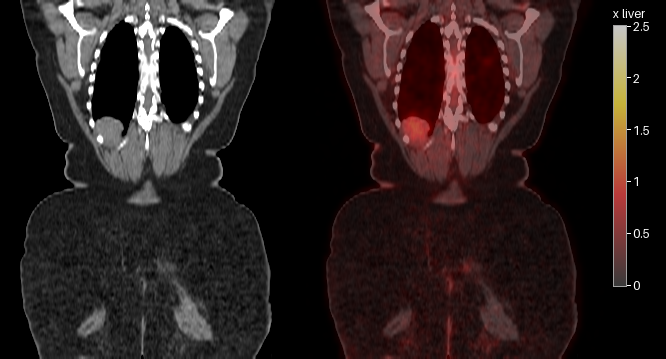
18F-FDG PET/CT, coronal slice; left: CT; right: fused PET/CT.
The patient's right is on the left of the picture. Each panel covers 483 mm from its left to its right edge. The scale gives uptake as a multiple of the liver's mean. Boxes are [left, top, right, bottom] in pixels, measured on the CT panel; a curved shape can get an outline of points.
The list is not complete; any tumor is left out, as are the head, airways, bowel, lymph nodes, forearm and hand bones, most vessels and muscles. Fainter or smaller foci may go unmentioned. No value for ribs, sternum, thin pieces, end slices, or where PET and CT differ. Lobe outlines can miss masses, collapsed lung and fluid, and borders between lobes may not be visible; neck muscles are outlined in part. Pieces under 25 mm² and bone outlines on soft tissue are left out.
The plane lies in the back part of the trunk.
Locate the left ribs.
Outline 167,19 176,19 176,21 181,22 182,25 186,25 186,27 189,28 189,30 191,31 191,33 187,33 187,31 183,30 182,27 178,27 177,24 171,24 171,22 167,21 and [158, 28, 163, 33] and [192, 41, 197, 49] and [155, 41, 159, 46] and [155, 50, 158, 58] and [196, 56, 200, 61] and [197, 66, 202, 74] and [200, 81, 203, 90] and [156, 81, 159, 86] and [156, 94, 159, 102] and [199, 97, 202, 105] and [195, 109, 198, 118] and [160, 112, 166, 118] and [183, 122, 190, 130].
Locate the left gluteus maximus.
At [177, 300, 207, 336] and [173, 278, 176, 283].
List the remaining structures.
Left upper lobe: [161, 28, 193, 58]; mean uptake 0.3 times the liver's
Right scapula: outline 70,0 73,18 79,27 83,28 84,31 95,31 95,33 90,33 89,36 83,36 79,44 79,61 83,74 79,74 78,71 78,31 72,27 60,8 65,3 69,3
Left deep back muscles: [150, 125, 180, 171] and [150, 0, 165, 24]; mean uptake 0.3 times the liver's
Left lower lobe: [160, 47, 198, 121]; mean uptake 0.3 times the liver's
Right gluteus maximus: [82, 312, 101, 333]
Right deep back muscles: [109, 128, 143, 177] and [128, 0, 143, 24]; mean uptake 0.4 times the liver's
Liver: [96, 119, 122, 139]; here 1.0 times the whole liver's mean
Left scapula: outline 221,9 228,9 231,12 231,18 225,22 214,37 216,74 215,83 211,83 211,78 214,74 213,47 210,41 206,40 205,36 200,36 200,34 209,34 213,28 217,27
Vertebrae (parts of 11 levels): [145, 3, 148, 8] and [145, 12, 148, 21] and [132, 16, 137, 24] and [159, 16, 163, 21] and [142, 22, 152, 30] and [139, 28, 144, 36] and [149, 31, 158, 36] and [140, 41, 142, 55] and [152, 41, 153, 52] and [149, 53, 156, 68] and [141, 56, 147, 68] and [141, 69, 156, 80] and [140, 81, 147, 93] and [150, 81, 156, 93] and [140, 97, 143, 105] and [152, 97, 155, 111] and [137, 109, 161, 130] and [145, 137, 147, 149]
Right lower lobe: [92, 50, 136, 127]; mean uptake 0.3 times the liver's
Right ribs: [125, 16, 131, 21] and [134, 28, 137, 33] and [100, 31, 106, 43] and [137, 41, 139, 46] and [95, 50, 98, 58] and [91, 62, 95, 71] and [90, 75, 94, 80] and [89, 87, 92, 93] and [137, 94, 139, 99] and [87, 103, 89, 111] and [133, 109, 136, 118] and [90, 119, 93, 127] and [97, 134, 101, 143]
Right upper lobe: [102, 22, 135, 58]; mean uptake 0.3 times the liver's